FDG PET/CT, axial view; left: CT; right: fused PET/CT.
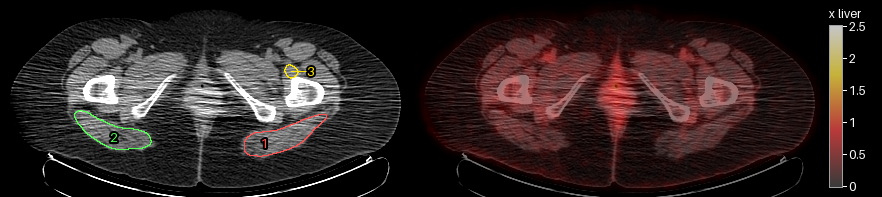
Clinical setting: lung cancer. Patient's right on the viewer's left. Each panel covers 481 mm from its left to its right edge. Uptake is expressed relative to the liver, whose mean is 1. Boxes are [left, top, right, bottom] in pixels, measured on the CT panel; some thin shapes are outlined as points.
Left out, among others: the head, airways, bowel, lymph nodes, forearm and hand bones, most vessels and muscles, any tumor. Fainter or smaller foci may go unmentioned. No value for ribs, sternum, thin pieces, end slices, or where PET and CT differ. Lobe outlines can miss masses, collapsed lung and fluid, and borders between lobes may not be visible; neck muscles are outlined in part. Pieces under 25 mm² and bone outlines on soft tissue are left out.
Pelvic level.
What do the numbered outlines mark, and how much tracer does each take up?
1: left gluteus maximus, about 0.2 x liver
2: right gluteus maximus, about 0.3 x liver
3: left iliopsoas muscle
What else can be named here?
Left ischiopubic ramus and ischium: outline 225,73 250,96 273,106 275,114 272,120 259,120 244,98 232,91; about 0.3 x liver
Right ischiopubic ramus and ischium: outline 170,75 175,77 146,113 135,118 131,112 132,108 148,99
Left femur: [286, 76, 324, 107]; about 0.4 x liver
Right femur: [83, 75, 118, 104]; about 0.5 x liver